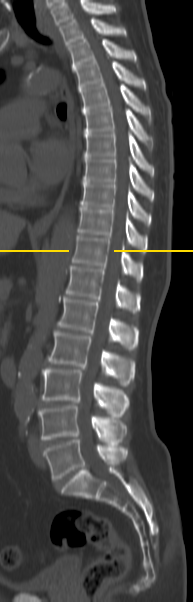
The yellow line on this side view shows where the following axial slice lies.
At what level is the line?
The slice is at T11.
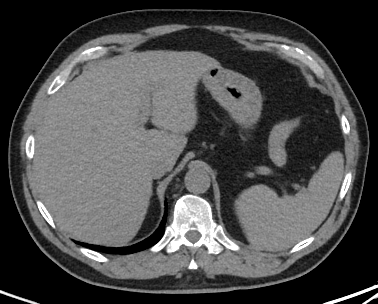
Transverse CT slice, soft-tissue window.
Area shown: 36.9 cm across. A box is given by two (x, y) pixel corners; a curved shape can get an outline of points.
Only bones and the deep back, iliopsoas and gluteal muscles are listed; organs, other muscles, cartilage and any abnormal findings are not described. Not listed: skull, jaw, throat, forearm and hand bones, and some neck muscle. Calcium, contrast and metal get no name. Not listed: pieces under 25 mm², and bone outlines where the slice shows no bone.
Labeled structures:
Part of T10: (190, 261)-(195, 268)
T11 vertebra: (167, 195)-(221, 253)
Left 8th rib: (342, 117)-(349, 133)
Left 9th rib: (340, 174)-(350, 198)
Left 10th rib: (291, 239)-(312, 251)
Left 11th rib: (214, 227)-(238, 249)
Right 7th rib: (48, 77)-(62, 93)
Right 8th rib: (26, 135)-(33, 157)
Right 9th rib: (38, 202)-(53, 227)
Right 10th rib: (81, 249)-(105, 261)
Right 11th rib: (151, 228)-(172, 251)
Left deep back muscles: (198, 252)-(271, 275)
Right deep back muscles: (116, 250)-(187, 276)